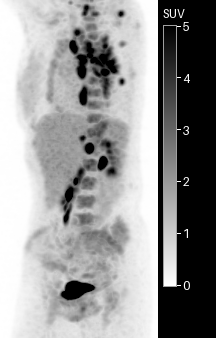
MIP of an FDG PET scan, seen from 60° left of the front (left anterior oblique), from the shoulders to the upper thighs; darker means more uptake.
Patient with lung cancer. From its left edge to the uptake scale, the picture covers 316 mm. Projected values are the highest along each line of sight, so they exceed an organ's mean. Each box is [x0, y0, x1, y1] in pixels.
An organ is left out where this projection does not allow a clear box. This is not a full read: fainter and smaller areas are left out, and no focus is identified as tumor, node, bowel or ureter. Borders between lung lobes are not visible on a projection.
The liver is at [31, 112, 98, 209], around SUV 1.8 as projected. Spleen, [96, 116, 130, 158], around SUV 1.8 as projected. The left kidney is at [89, 132, 126, 183], peak above the display maximum of SUV 5. Right kidney [55, 165, 88, 213]: peak above the display maximum of SUV 5. Bladder, [55, 278, 97, 305], peak above the display maximum of SUV 5.
An area of increased uptake lies in the left lung field, in or next to the upper lobe of the left lung, covering [71, 28, 119, 99]; peak above the display maximum of SUV 5. Focal uptake over the left humerus, at [118, 11, 125, 17]: peak above the display maximum of SUV 5. There is a focus of increased uptake in the lower neck, left of the midline (peak above the display maximum of SUV 5), at [81, 4, 99, 17]. A focus of increased uptake lies in the left lung field, in or next to the lower lobe of the left lung, at [118, 78, 125, 85]; peak above the display maximum of SUV 5.
Further areas of uptake project over the abdomen or pelvis at [63, 203, 71, 222] and [85, 142, 94, 155]; highest among them: peak above the display maximum of SUV 5.